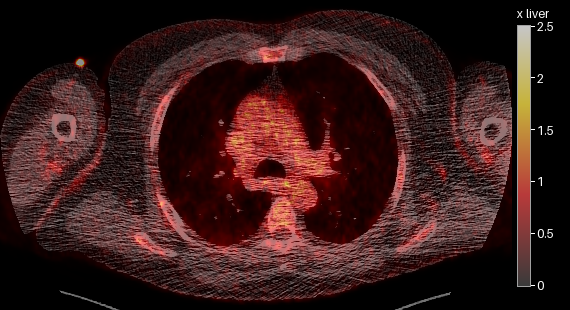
18F-FDG PET/CT, transverse slice; fused image.
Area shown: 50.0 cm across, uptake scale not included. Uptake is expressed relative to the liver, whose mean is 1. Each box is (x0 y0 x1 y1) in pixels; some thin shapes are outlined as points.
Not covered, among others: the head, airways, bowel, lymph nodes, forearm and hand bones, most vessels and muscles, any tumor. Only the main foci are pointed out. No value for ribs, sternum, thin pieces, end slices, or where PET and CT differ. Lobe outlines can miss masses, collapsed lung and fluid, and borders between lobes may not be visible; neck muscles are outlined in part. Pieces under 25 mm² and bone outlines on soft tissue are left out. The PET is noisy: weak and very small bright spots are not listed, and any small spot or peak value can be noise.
Chest.
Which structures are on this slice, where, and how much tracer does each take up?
Anatomy and uptake:
- Left lower lobe: (302 184 380 242); mean uptake 0.2 times the liver's
- Left upper lobe: (276 56 395 207); mean uptake 0.2 times the liver's
- Right upper lobe: (159 64 271 244); mean uptake 0.2 times the liver's
- Aorta: (238 101 277 133) and (288 181 315 209); mean uptake 0.9 times the liver's
- Pulmonary artery: (280 118 319 173); mean uptake 1.0 times the liver's
- Left deep back muscles: (289 248 319 268); mean uptake 0.3 times the liver's
- Right deep back muscles: (245 249 278 268); mean uptake 0.3 times the liver's
- Left humerus: (479 117 507 145); mean uptake 0.2 times the liver's
- Right humerus: (51 113 75 142); mean uptake 0.3 times the liver's
- Left scapula: outline 431,220 435,221 436,229 426,240 404,251 396,250 396,248 408,244; mean uptake 0.7 times the liver's
- Right scapula: outline 141,232 160,249 175,254 167,256 146,248 135,239 135,235
- Sternum: (257 46 289 61)
- Vertebra: outline 278,198 286,199 293,210 293,234 305,240 312,250 299,244 285,251 267,245 257,246 267,238 284,242 293,234 284,224 272,230 268,227 271,206; mean uptake 1.0 times the liver's
- Right ribs: outline 174,87 163,114 157,140 151,147 155,114 163,98 and outline 158,195 162,196 171,206 180,219 181,228 185,229 184,233 192,240 191,242 172,225 161,207
- Left ribs: (362 68 394 106) and (393 154 405 202)